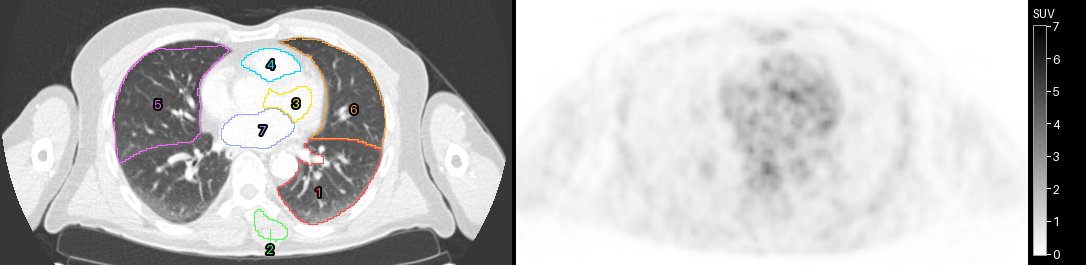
PET/CT with FDG, transverse slice (lung window); CT on the left, PET in inverted gray scale on the right.
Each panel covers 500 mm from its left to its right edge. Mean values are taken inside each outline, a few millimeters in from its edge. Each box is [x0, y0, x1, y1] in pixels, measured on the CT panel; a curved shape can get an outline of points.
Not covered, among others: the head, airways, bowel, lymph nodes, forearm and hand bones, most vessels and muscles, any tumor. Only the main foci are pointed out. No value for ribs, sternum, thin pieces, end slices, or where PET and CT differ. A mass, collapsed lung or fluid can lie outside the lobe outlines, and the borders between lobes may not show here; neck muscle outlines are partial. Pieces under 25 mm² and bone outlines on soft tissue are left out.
The slice passes through the chest.
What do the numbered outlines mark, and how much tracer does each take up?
1: left lower lobe, SUVmean 0.6
2: left deep back muscles, SUVmean 0.7
3: left ventricle, SUVmean 2.2
4: right ventricle, SUVmean 1.4
5: right middle lobe, SUVmean 0.4
6: left upper lobe, SUVmean 0.4
7: left atrium, SUVmean 1.7
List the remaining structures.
Right lower lobe: [120, 132, 231, 224]; SUVmean 0.6
Right upper lobe: [161, 40, 219, 48]
Myocardium: [269, 72, 325, 128]; SUVmean 1.9
Right atrium: [198, 68, 230, 118]; SUVmean 1.3
Aorta: [232, 77, 265, 113] and [271, 152, 296, 179]; SUVmean 1.7
Right deep back muscles: [206, 209, 243, 239]; SUVmean 0.8
Left humerus: [445, 143, 468, 176]; SUVmean 0.3
Right humerus: [32, 138, 52, 170]; SUVmean 0.4
Sternum: [230, 28, 272, 41]
Vertebrae (parts of two levels): [218, 152, 277, 218] and [246, 211, 251, 219]; SUVmean 2.2
Right ribs: [103, 95, 113, 127] and [106, 146, 117, 176] and [123, 188, 142, 215] and [158, 223, 191, 233]
Left ribs: [385, 100, 393, 130] and [380, 149, 391, 176] and [349, 191, 374, 219] and [294, 225, 330, 235]